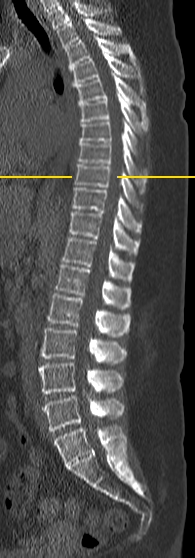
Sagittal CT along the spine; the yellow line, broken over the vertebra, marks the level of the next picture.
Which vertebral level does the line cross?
Level: T9.
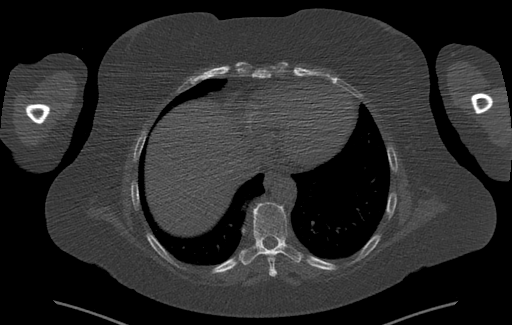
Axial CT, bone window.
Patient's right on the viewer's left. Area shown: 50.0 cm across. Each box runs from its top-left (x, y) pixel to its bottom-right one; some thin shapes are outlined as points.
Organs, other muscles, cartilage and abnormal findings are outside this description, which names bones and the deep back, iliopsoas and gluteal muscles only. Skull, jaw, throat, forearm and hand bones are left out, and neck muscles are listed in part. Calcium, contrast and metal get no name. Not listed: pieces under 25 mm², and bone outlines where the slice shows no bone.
Part of T8: (268, 257) to (276, 276). The T9 vertebra is at (241, 202) to (300, 264). Left 5th rib: (324, 74) to (362, 96). The left 6th rib is at (388, 148) to (397, 171). Left 7th rib at (386, 192) to (396, 219). Left 8th rib at (352, 236) to (379, 262). Left 9th rib: (300, 252) to (334, 268). Right 5th rib: (177, 72) to (207, 91). The right 6th rib is at (134, 134) to (145, 161). The right 7th rib is at (132, 182) to (139, 210). The right 8th rib is at (147, 234) to (179, 267). Right 9th rib: (214, 249) to (244, 272). The sternum is at (250, 67) to (272, 77). The left humerus is at (470, 92) to (493, 114). Right humerus: (25, 103) to (50, 124). Left deep back muscles at (277, 257) to (313, 278). Right deep back muscles: (229, 257) to (267, 279).